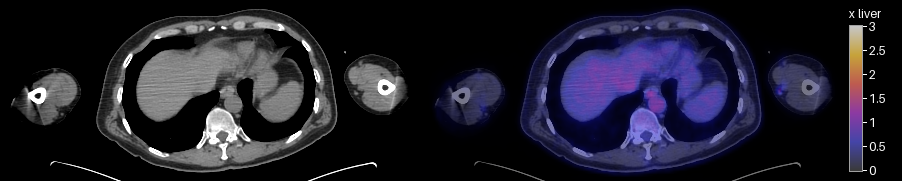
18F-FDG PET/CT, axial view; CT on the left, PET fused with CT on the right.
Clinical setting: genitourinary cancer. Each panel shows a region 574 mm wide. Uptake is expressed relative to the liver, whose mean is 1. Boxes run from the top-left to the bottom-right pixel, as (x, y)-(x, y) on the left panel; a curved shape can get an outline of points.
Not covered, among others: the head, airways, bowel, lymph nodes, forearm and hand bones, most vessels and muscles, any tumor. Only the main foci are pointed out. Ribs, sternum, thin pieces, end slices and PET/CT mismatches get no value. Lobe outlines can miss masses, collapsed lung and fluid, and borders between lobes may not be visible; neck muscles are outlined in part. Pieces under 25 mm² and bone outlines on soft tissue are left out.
Level of the lung bases and upper abdomen.
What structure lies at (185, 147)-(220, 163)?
Right deep back muscles, mean uptake 0.3 times the liver's.
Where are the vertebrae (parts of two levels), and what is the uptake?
At (206, 108)-(237, 142) and (219, 143)-(227, 158); mean uptake 0.7 times the liver's.
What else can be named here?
Inferior vena cava: (193, 78)-(214, 95); mean uptake 1.0 times the liver's
Left ribs: (302, 41)-(309, 50) and (313, 69)-(319, 82) and (314, 98)-(318, 112) and (237, 128)-(250, 141) and (287, 131)-(300, 142)
Left deep back muscles: (228, 144)-(271, 159); mean uptake 0.3 times the liver's
Myocardium: (256, 52)-(265, 64)
Right ventricle: (230, 41)-(253, 61); mean uptake 0.7 times the liver's
Right humerus: (28, 87)-(46, 103); mean uptake 0.1 times the liver's
Spleen: (261, 82)-(298, 119); mean uptake 0.7 times the liver's
Right middle lobe: (143, 36)-(196, 53); mean uptake 0.1 times the liver's
Left lower lobe: outline (296, 45) (304, 48) (314, 78) (311, 109) (295, 132) (270, 141) (252, 139) (244, 133) (240, 124) (244, 105) (238, 87) (246, 80) (254, 81) (253, 107) (267, 120) (285, 121) (295, 111) (301, 97) (301, 78) (298, 70) (292, 62) (282, 58) (289, 47); mean uptake 0.2 times the liver's
Left humerus: (378, 79)-(394, 95); mean uptake 0.1 times the liver's
Stomach: (260, 74)-(273, 94)
Right ribs: (124, 54)-(131, 66) and (118, 87)-(121, 101) and (122, 119)-(130, 133) and (197, 131)-(208, 147) and (149, 147)-(167, 156)
Aorta: (223, 96)-(242, 112); mean uptake 1.0 times the liver's
Liver: (140, 52)-(218, 117); mean uptake on this slice 0.8 times the whole liver's mean
Right lower lobe: outline (142, 52) (156, 54) (143, 64) (137, 84) (140, 106) (152, 118) (170, 119) (179, 113) (189, 101) (211, 92) (217, 92) (215, 103) (205, 115) (201, 137) (191, 147) (180, 151) (162, 151) (141, 139) (131, 129) (123, 104) (126, 69) (131, 59); mean uptake 0.2 times the liver's
Left upper lobe: (265, 30)-(297, 47)